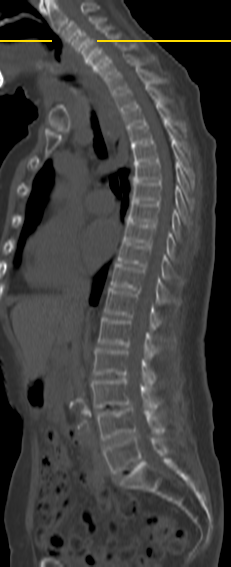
Sagittal CT along the spine; the yellow line, broken over the vertebra, marks the level of the next picture.
Level: C4.
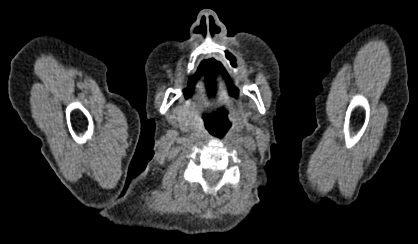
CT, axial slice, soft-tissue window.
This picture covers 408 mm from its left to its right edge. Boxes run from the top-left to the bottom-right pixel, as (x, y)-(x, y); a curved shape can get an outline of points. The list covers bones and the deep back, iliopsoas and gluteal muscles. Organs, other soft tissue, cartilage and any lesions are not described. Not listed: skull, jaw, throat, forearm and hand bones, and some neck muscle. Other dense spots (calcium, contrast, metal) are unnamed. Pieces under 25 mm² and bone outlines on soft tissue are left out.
The part of C3 is at (208, 139)-(221, 146). C4 vertebra: (191, 147)-(239, 168). The part of C5 is at outline (190, 159) (196, 166) (200, 165) (201, 159) (215, 167) (202, 166) (199, 170) (208, 187) (215, 187) (225, 172) (234, 166) (238, 167) (238, 182) (224, 183) (215, 194) (205, 192) (198, 180) (188, 180) (185, 175). Left humerus: (344, 94)-(369, 148). Right humerus: (66, 101)-(92, 144). Left deep back muscles (part) at (217, 190)-(230, 206). The right deep back muscles (part) are at (177, 190)-(196, 208).